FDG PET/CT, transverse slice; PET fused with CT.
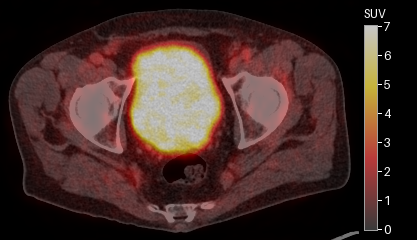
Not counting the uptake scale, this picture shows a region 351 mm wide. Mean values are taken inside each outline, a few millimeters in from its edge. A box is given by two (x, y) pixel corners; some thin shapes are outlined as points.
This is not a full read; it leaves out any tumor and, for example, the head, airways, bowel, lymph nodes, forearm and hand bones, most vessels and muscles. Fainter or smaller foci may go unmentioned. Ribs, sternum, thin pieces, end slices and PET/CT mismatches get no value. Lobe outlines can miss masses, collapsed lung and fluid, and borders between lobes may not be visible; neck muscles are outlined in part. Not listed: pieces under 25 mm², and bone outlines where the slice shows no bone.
Pelvic level.
The urinary bladder is at (132, 40)-(223, 145), peak above SUV 7, the top of the scale. The left external iliac or femoral artery is at (242, 48)-(253, 58). Right external iliac or femoral artery: (89, 53)-(102, 63). The left external iliac or femoral vein is at (229, 56)-(241, 70). The right external iliac or femoral vein is at (103, 59)-(116, 72). The left gluteus maximus is at outline (325, 138) (330, 139) (330, 163) (324, 174) (280, 181) (238, 206) (223, 204) (231, 188) (266, 162) (285, 151), SUVmean 0.7. Right gluteus maximus, (42, 151)-(147, 215), SUVmean 0.8. The left gluteus medius is at (296, 71)-(332, 143), SUVmean 0.8. Right gluteus medius (19, 88)-(56, 149): SUVmean 0.6. The left gluteus minimus is at outline (299, 68) (307, 71) (308, 78) (304, 110) (290, 132) (271, 140) (293, 106), SUVmean 0.8. Right gluteus minimus outline (49, 91) (54, 91) (58, 109) (84, 141) (69, 140) (55, 129) (45, 106): SUVmean 0.8. Left iliopsoas, (243, 45)-(293, 74), SUVmean 1.0. The right iliopsoas is at (57, 56)-(102, 81), SUVmean 0.9. Left ilium and acetabulum, (222, 71)-(287, 147), SUVmean 0.8. Right ilium and acetabulum, (71, 76)-(133, 152), SUVmean 0.8. Sacrum (148, 202)-(213, 221): SUVmean 0.5. Left femur, (251, 87)-(276, 114), SUVmean 0.6. Right femur, (77, 92)-(108, 124), SUVmean 0.4.